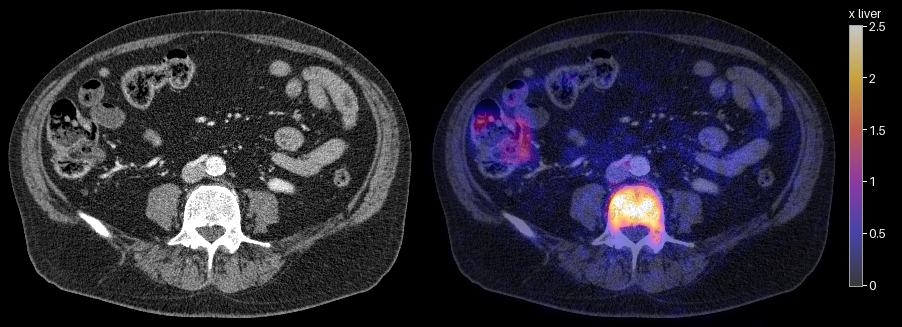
18F-FDG PET/CT, transverse slice; left: CT; right: fused PET/CT.
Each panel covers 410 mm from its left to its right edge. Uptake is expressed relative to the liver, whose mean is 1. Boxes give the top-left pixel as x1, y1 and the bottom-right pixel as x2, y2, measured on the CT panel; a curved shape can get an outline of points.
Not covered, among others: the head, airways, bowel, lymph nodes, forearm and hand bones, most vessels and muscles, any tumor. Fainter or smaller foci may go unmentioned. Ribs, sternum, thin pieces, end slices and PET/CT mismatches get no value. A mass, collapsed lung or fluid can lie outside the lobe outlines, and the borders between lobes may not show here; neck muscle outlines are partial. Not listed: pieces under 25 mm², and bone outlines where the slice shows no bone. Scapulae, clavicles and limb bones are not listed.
Level of the iliac crests.
[{"structure": "left kidney", "location": "x1=268 y1=178 x2=293 y2=192"}, {"structure": "aorta", "location": "x1=206 y1=156 x2=225 y2=175", "uptake": "mean uptake 0.5 times the liver's"}, {"structure": "inferior vena cava", "location": "x1=182 y1=161 x2=204 y2=182", "uptake": "mean uptake 0.5 times the liver's"}, {"structure": "left deep back muscles", "location": "x1=217 y1=250 x2=279 y2=291", "uptake": "mean uptake 0.2 times the liver's"}, {"structure": "right deep back muscles", "location": "x1=137 y1=250 x2=205 y2=288", "uptake": "mean uptake 0.2 times the liver's"}, {"structure": "left psoas", "location": "x1=246 y1=190 x2=276 y2=229", "uptake": "mean uptake 0.3 times the liver's"}, {"structure": "right psoas", "location": "x1=148 y1=184 x2=179 y2=226", "uptake": "mean uptake 0.3 times the liver's"}, {"structure": "right hip bone", "location": "x1=79 y1=212 x2=110 y2=235"}, {"structure": "vertebra", "location": "outline 202,186 224,187 232,193 238,204 242,234 251,240 268,243 268,246 242,240 231,252 219,243 213,250 209,266 207,246 169,245 182,229 186,201", "uptake": "mean uptake 2.0 times the liver's"}]